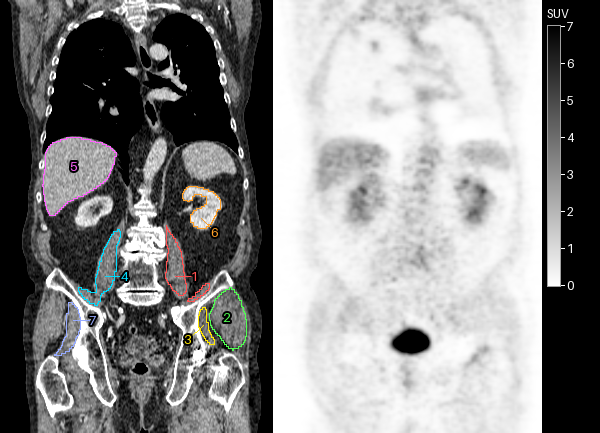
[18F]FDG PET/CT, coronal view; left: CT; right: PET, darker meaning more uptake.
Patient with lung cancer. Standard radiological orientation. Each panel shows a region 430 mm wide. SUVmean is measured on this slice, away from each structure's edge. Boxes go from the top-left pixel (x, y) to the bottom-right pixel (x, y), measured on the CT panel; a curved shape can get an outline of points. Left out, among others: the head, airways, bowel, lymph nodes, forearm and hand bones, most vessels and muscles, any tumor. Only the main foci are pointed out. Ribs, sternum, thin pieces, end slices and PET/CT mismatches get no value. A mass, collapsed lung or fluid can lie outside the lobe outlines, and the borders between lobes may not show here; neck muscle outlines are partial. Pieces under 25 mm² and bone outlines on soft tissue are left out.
The plane lies in the middle of the trunk.
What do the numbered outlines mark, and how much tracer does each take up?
1: left psoas and iliacus, SUVmean 0.9
2: left gluteus medius, SUVmean 0.8
3: left gluteus minimus, SUVmean 0.8
4: right iliopsoas, SUVmean 1.0
5: liver, SUVmean 1.9 away from the focus
6: left kidney, SUVmean 2.7
7: right gluteus minimus, SUVmean 1.1
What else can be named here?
Right kidney: (75, 195) to (112, 226); SUVmean 2.6
Left lower lobe: (162, 79) to (236, 151); SUVmean 0.2
Right lower lobe: (43, 62) to (142, 183); SUVmean 0.3
Left upper lobe: (153, 15) to (218, 85); SUVmean 0.3
Right upper lobe: (58, 19) to (134, 68); SUVmean 0.4
Spleen: (182, 142) to (234, 179); SUVmean 1.4
Aorta: (143, 137) to (166, 179) and (149, 45) to (167, 59); SUVmean 1.8
Pulmonary artery: (164, 71) to (169, 74)
Right gluteus medius: (33, 291) to (64, 359); SUVmean 0.9
Left hip bone: outline (221, 270) (225, 270) (232, 284) (211, 295) (198, 307) (198, 333) (206, 345) (206, 350) (202, 363) (189, 375) (192, 381) (189, 384) (186, 395) (181, 402) (171, 406) (166, 396) (173, 383) (174, 362) (176, 361) (176, 354) (183, 335) (181, 328) (176, 323) (176, 319) (181, 306) (192, 304) (209, 291) (214, 277); SUVmean 0.6
Right ilium, acetabulum and ischium: outline (54, 268) (59, 268) (79, 295) (92, 306) (98, 307) (102, 313) (102, 323) (98, 328) (98, 342) (105, 360) (107, 380) (114, 394) (111, 406) (107, 406) (99, 400) (89, 381) (89, 373) (79, 365) (78, 358) (74, 355) (74, 347) (81, 331) (81, 315) (78, 307) (67, 293) (47, 286) (46, 279); SUVmean 0.7
Sacrum: (119, 292) to (161, 305) and (170, 306) to (179, 321); SUVmean 0.9
Left femur: (209, 352) to (244, 413); SUVmean 0.4
Right femur: (36, 356) to (72, 417); SUVmean 0.6
Vertebrae (parts of 8 levels): (124, 0) to (142, 3) and (123, 2) to (145, 20) and (129, 21) to (144, 33) and (134, 189) to (153, 207) and (131, 212) to (156, 230) and (125, 232) to (155, 250) and (123, 253) to (158, 273) and (121, 272) to (161, 290); SUVmean 1.4
Right ribs: (88, 11) to (102, 18) and (68, 22) to (77, 29) and (58, 37) to (64, 48) and (52, 56) to (57, 65) and (50, 71) to (55, 80) and (48, 86) to (53, 95) and (46, 105) to (51, 115) and (40, 131) to (45, 143) and (40, 161) to (43, 168) and (37, 191) to (40, 201) and (41, 223) to (46, 228)
Left ribs: (159, 4) to (178, 8) and (192, 15) to (201, 20) and (206, 26) to (212, 33) and (214, 39) to (220, 50) and (218, 58) to (222, 66) and (220, 73) to (225, 83) and (223, 92) to (229, 104) and (230, 118) to (234, 130) and (237, 146) to (242, 156) and (243, 178) to (247, 188)
Increased uptake in or close to the left kidney lies at (196, 210) to (204, 215) and (204, 186) to (211, 196); brightest of these: peak SUV 5.1 in this picture.
Focal uptake over the liver, at (87, 187) to (92, 192): peak SUV 4.9 in this picture. There is a focus of increased uptake in the chest, near the midline (peak SUV 2.9 in this picture), at (139, 37) to (143, 42). Focal uptake in the lower neck or upper chest, left of the midline, next to the spine, at (147, 17) to (149, 20): peak SUV 2.8 in this picture.
Further areas of uptake in the abdomen or pelvis: (118, 328) to (156, 353); peak above SUV 7, the top of the scale.